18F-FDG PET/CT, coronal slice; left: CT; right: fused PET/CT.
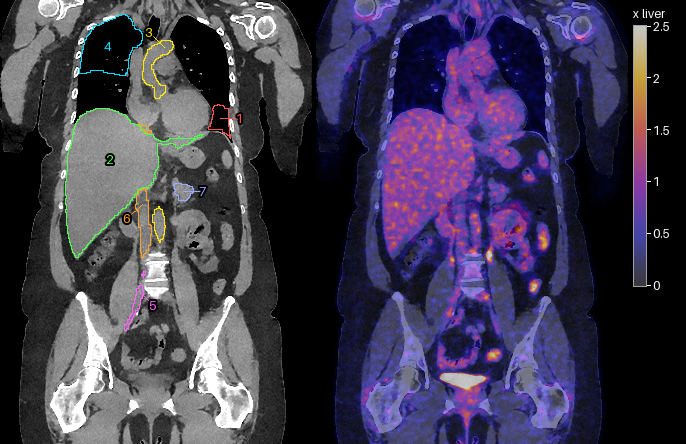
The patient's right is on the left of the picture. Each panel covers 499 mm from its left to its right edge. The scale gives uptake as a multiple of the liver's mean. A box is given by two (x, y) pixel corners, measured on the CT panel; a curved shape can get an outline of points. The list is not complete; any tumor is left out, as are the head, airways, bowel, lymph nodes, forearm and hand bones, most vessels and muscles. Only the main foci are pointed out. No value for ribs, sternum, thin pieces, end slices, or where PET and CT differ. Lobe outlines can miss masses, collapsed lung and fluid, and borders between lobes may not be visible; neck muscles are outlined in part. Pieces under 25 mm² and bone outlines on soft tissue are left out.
The plane lies in the middle of the trunk.
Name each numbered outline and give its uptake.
1: left lower lobe, mean uptake 0.2 times the liver's
2: liver, here 1.0 times the whole liver's mean
3: aorta, mean uptake 1.0 times the liver's
4: right upper lobe, mean uptake 0.2 times the liver's
5: right iliac or femoral vein, mean uptake 0.9 times the liver's
6: inferior vena cava, mean uptake 0.9 times the liver's
7: pancreas, mean uptake 0.7 times the liver's
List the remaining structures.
Urinary bladder: (129, 371)-(170, 384); peak above 2.5 times the liver's mean, the top of the scale
Right lower lobe: (75, 98)-(126, 119); mean uptake 0.3 times the liver's
Right middle lobe: (77, 71)-(128, 103); mean uptake 0.2 times the liver's
Left upper lobe: (171, 14)-(228, 107); mean uptake 0.2 times the liver's
Spleen: (221, 149)-(232, 167); mean uptake 0.9 times the liver's
Stomach: (166, 145)-(204, 167); mean uptake 0.9 times the liver's
Myocardium: outline (181, 86) (187, 86) (199, 91) (208, 106) (209, 118) (204, 127) (198, 132) (190, 134) (175, 133) (171, 132) (163, 124) (162, 114) (165, 115) (171, 125) (180, 129) (191, 129) (198, 125) (204, 117) (202, 105) (193, 94) (175, 93) (176, 89); mean uptake 0.6 times the liver's
Left atrium: (160, 103)-(166, 110)
Right atrium: (127, 88)-(156, 124); mean uptake 0.9 times the liver's
Left ventricle: (162, 94)-(203, 128); mean uptake 1.0 times the liver's
Left iliac vein: outline (165, 291) (170, 293) (174, 308) (182, 321) (182, 330) (184, 331) (182, 334) (176, 323) (174, 309) (160, 297)
Portal and splenic vein: (173, 198)-(177, 204)
Pulmonary artery: (155, 56)-(174, 74); mean uptake 0.9 times the liver's
Left gluteus medius: (224, 305)-(251, 379); mean uptake 0.3 times the liver's
Right gluteus medius: (49, 300)-(81, 387); mean uptake 0.3 times the liver's
Left gluteus minimus: outline (221, 331) (224, 334) (225, 354) (229, 367) (236, 379) (234, 382) (228, 377) (218, 357) (216, 340); mean uptake 0.3 times the liver's
Right gluteus minimus: outline (82, 326) (85, 328) (87, 335) (87, 348) (84, 357) (79, 368) (63, 382) (63, 376) (71, 367) (77, 352) (77, 346) (80, 342) (79, 330); mean uptake 0.3 times the liver's
Left iliopsoas: (172, 258)-(221, 347); mean uptake 0.2 times the liver's
Right iliopsoas: (89, 258)-(137, 347); mean uptake 0.2 times the liver's
Left ilium and acetabulum: outline (228, 296) (234, 299) (234, 303) (229, 306) (215, 340) (215, 357) (220, 364) (219, 372) (206, 370) (201, 374) (195, 375) (190, 388) (190, 374) (197, 350) (216, 327) (222, 314) (224, 301); mean uptake 0.3 times the liver's
Left inferior pubic (ischiopubic) ramus: (162, 399)-(175, 414)
Right ilium and acetabulum: outline (80, 291) (85, 295) (93, 327) (105, 344) (107, 360) (111, 369) (111, 388) (108, 387) (108, 379) (105, 375) (93, 369) (85, 369) (83, 365) (88, 349) (88, 329) (82, 305) (76, 297); mean uptake 0.4 times the liver's
Right inferior pubic (ischiopubic) ramus: (127, 399)-(137, 413)
Left femur: (198, 368)-(251, 427); mean uptake 0.3 times the liver's
Right femur: (51, 366)-(103, 432); mean uptake 0.3 times the liver's
Left humerus: (255, 14)-(274, 37); mean uptake 0.3 times the liver's
Right humerus: (38, 0)-(57, 15); mean uptake 0.3 times the liver's
Left scapula: (231, 13)-(256, 38) and (255, 1)-(273, 9); mean uptake 0.4 times the liver's
Right scapula: (55, 0)-(82, 18); mean uptake 0.6 times the liver's
Vertebrae (parts of three levels): (149, 253)-(164, 255) and (144, 260)-(168, 280) and (144, 286)-(167, 299)
Right ribs: (103, 15)-(114, 20) and (86, 23)-(95, 29) and (77, 38)-(83, 44) and (76, 51)-(81, 58) and (74, 68)-(79, 77) and (72, 89)-(76, 98) and (70, 111)-(75, 123) and (65, 140)-(70, 149) and (61, 170)-(64, 178) and (59, 203)-(62, 208)
Left ribs: (197, 18)-(208, 23) and (216, 28)-(223, 34) and (224, 43)-(229, 49) and (228, 56)-(232, 64) and (230, 73)-(234, 82) and (229, 93)-(234, 105) and (229, 119)-(232, 132) and (235, 145)-(238, 155) and (237, 173)-(241, 182) and (241, 205)-(243, 213)
There is also increased uptake at (170, 251)-(174, 259), (215, 284)-(220, 290) and (174, 353)-(178, 355) (brightest of these: peak above 2.5 times the liver's mean, the top of the scale), outside the named organs.